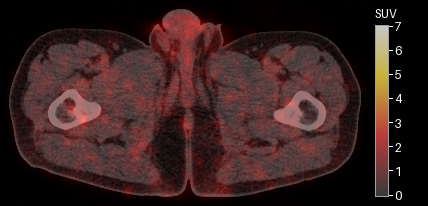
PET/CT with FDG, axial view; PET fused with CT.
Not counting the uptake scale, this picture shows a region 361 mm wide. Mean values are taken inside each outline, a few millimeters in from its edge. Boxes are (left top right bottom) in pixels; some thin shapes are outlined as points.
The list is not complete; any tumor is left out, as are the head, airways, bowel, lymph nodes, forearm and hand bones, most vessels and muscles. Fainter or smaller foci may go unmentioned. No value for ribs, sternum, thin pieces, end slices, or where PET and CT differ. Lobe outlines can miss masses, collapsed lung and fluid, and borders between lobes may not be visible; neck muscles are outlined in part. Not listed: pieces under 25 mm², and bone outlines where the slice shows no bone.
Upper thighs.
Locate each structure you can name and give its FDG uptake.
The left gluteus maximus is at (220 137 331 182), SUVmean about 0.7. The right gluteus maximus is at (40 135 154 180), SUVmean about 0.6. Left femur, (274 91 325 130), SUVmean about 0.7. Right femur, (48 89 100 129), SUVmean about 1.0.